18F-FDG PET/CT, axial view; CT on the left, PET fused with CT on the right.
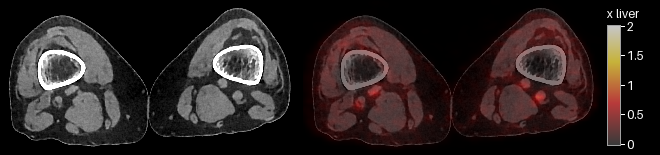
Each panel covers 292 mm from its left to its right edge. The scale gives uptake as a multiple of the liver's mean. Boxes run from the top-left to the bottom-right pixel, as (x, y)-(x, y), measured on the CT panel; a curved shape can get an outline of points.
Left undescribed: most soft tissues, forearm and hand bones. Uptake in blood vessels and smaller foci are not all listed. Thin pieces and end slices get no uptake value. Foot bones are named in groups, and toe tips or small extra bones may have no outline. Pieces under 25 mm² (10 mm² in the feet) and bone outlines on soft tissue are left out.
Thigh level.
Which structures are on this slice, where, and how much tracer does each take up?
On this slice:
- Left femur: (213, 44)-(262, 84); mean uptake 0.1 times the liver's
- Right femur: (38, 48)-(86, 89); mean uptake 0.1 times the liver's